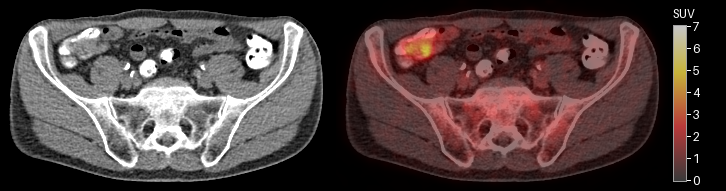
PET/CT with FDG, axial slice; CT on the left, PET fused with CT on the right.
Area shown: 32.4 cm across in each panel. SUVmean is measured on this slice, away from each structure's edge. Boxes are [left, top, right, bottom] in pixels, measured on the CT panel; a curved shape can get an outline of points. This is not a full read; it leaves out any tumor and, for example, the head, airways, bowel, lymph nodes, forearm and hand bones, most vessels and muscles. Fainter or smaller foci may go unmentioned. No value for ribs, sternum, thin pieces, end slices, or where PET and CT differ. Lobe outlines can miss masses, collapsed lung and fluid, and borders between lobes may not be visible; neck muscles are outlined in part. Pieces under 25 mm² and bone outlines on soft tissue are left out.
Pelvic level.
On this slice:
- Left iliac artery: [199, 62, 206, 69]
- Right iliac artery: [121, 62, 129, 69]
- Left iliac vein: [198, 73, 211, 87]
- Right iliac vein: [121, 74, 135, 87]
- Left deep back muscles: [173, 151, 198, 170]; SUVmean about 0.7
- Right deep back muscles: [139, 151, 163, 169]; SUVmean about 0.7
- Left gluteus maximus: [223, 127, 295, 166]; SUVmean about 0.6
- Right gluteus maximus: outline 35,121 91,142 108,157 111,166 99,166 49,146 39,140 33,130; SUVmean about 0.6
- Left gluteus medius: outline 306,53 314,62 314,81 305,107 288,120 238,140 236,131 239,125 258,105 292,81; SUVmean about 0.6
- Right gluteus medius: [18, 60, 94, 135]; SUVmean about 0.6
- Left iliopsoas: [207, 48, 282, 96]; SUVmean about 0.7
- Right iliopsoas: [55, 57, 123, 96]; SUVmean about 0.8
- Left ilium: outline 286,22 302,28 291,70 279,86 243,114 228,149 214,164 206,166 201,156 206,150 210,130 223,113 227,96 236,99 254,96 280,73; SUVmean about 1.3
- Right ilium: outline 39,25 46,27 49,64 61,83 79,96 89,99 106,97 109,112 125,134 126,150 132,151 128,155 135,157 132,166 124,166 107,152 90,114 39,69 29,41 30,31; SUVmean about 1.2
- Sacrum: [109, 85, 225, 156]; SUVmean about 1.6
Further areas of uptake in the abdomen or pelvis: [85, 45, 93, 55]; peak SUV 5.0 in this picture.